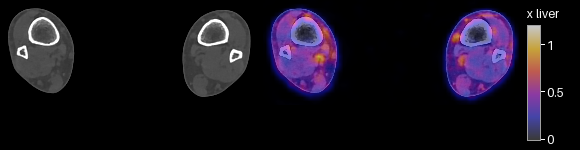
[18F]FDG PET/CT, transverse slice (bone window); CT on the left, PET fused with CT on the right.
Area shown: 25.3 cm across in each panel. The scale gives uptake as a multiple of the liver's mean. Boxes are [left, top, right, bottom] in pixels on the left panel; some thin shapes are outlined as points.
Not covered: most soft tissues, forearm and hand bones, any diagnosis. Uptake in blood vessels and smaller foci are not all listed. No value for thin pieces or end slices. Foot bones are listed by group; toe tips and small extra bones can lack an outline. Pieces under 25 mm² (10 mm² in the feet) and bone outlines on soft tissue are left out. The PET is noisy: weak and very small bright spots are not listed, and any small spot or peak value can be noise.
Lower legs.
[{"structure": "left fibula", "location": "[230, 48, 242, 62]"}, {"structure": "right fibula", "location": "[16, 45, 27, 58]"}, {"structure": "left tibia", "location": "[197, 19, 229, 47]", "uptake": "about 0.1 x liver"}, {"structure": "right tibia", "location": "[27, 16, 60, 46]", "uptake": "about 0.1 x liver"}]